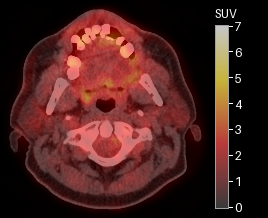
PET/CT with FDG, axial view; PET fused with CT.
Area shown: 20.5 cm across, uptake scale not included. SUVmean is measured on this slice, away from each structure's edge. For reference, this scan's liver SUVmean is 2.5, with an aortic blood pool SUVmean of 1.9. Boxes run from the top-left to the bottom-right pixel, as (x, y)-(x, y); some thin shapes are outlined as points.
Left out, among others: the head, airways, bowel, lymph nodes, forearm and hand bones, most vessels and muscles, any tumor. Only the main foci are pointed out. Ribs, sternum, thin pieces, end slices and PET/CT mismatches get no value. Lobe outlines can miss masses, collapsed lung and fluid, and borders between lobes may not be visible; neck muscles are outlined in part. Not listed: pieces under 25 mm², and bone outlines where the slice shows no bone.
Level of the upper cervical spine.
[{"structure": "cervical vertebrae (parts of two levels)", "location": "outline (93, 121) (99, 125) (91, 148) (101, 158) (112, 158) (123, 146) (115, 134) (115, 123) (128, 124) (132, 129) (132, 139) (140, 135) (136, 130) (144, 127) (149, 130) (151, 138) (136, 142) (114, 165) (101, 165) (89, 157) (92, 152) (89, 149) (64, 142) (70, 130) (80, 129) and (100, 123)-(111, 135)", "uptake": "SUVmean 2.2"}]
A focus of increased uptake lies at the level of the upper neck, right of the midline, in front of the spine, at (84, 93)-(90, 101); peak SUV 4.1 in this picture.